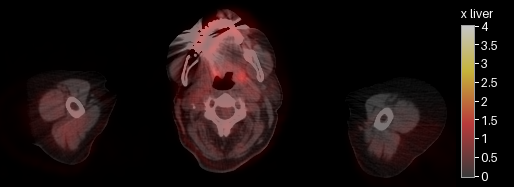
18F-FDG PET/CT, axial view; PET fused with CT.
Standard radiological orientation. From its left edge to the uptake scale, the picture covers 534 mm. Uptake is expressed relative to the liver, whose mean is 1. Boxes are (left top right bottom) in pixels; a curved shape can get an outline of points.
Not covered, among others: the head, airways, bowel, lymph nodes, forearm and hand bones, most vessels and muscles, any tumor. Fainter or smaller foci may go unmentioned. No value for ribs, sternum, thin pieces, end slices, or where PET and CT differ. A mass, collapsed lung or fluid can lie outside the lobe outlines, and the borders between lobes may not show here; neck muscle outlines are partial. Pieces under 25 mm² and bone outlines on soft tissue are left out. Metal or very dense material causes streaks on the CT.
Level of the upper cervical spine.
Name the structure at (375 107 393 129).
Left humerus, mean uptake 0.1 times the liver's.
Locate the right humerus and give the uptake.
At (66 96 83 117); mean uptake 0.4 times the liver's.
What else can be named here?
Cervical vertebra: (205 94 245 136)